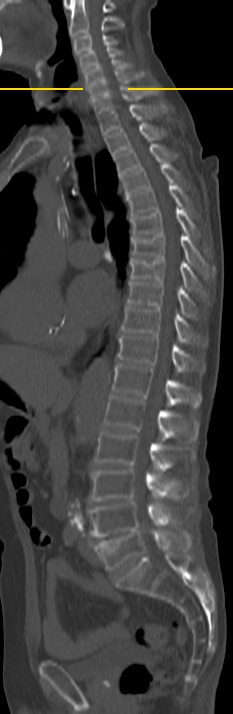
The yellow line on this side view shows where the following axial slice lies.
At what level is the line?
Level: C6.
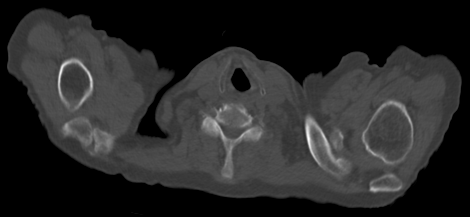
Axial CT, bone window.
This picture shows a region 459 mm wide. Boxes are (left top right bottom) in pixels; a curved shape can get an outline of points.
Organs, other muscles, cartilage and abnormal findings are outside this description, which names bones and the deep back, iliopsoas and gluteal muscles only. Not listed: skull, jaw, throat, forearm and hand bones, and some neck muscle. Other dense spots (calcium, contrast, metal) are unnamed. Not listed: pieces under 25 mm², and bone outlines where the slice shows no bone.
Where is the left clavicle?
At (304 113 352 175).
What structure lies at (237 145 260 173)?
Left deep back muscles (part).
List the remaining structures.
Right clavicle: (91 128 118 155)
Right scapula: (61 116 92 145)
Right humerus: (57 58 93 114)
Left humerus: (361 100 413 165)
Left scapula: (370 173 401 193) and outline 335,129 342,135 345,156 349,159 359,160 359,164 333,153 328,138
Right deep back muscles (part): (191 137 217 167)
C6 vertebra: (201 104 251 126) and (201 127 216 135)
Part of C7: outline 204,119 216,121 228,139 236,139 252,127 265,131 259,138 241,140 231,148 231,177 224,177 221,173 226,161 223,141 213,129 201,126